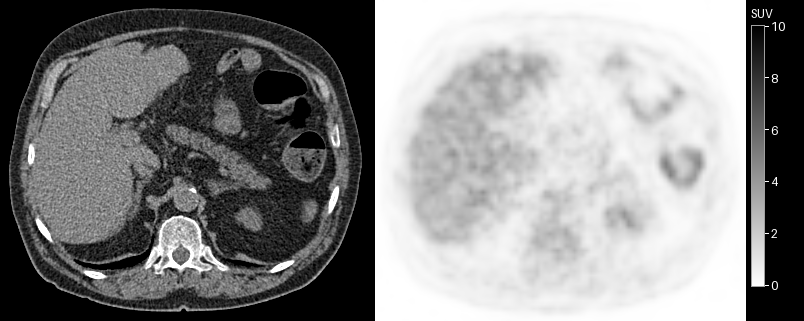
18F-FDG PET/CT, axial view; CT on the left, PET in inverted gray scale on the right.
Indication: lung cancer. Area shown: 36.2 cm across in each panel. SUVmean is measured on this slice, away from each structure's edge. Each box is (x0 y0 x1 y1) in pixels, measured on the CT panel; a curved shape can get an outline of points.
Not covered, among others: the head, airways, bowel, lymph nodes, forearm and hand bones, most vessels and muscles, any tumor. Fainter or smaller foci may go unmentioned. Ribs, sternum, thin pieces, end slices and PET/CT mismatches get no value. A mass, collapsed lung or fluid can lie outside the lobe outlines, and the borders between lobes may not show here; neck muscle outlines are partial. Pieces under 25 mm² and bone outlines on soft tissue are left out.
Abdominal level.
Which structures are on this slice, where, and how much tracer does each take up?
The left adrenal gland is at (207 179 235 195). Right adrenal gland: outline 145,178 149,181 141,190 140,204 137,212 131,217 128,213 130,212 133,192 136,188 136,181. Left kidney at (235 207 261 231). Liver (33 42 187 243): SUVmean 2.7. Right lower lobe at (99 252 147 268). Pancreas outline 167,124 183,125 191,132 203,133 216,144 223,144 271,179 271,183 263,189 236,184 227,167 215,158 191,148 189,144 171,140 165,132: SUVmean 1.4, below the liver. The spleen is at (304 201 315 220). Stomach (213 98 240 134): SUVmean 0.8, well below the liver. Aorta (173 184 198 211): SUVmean 2.2, below the liver. Inferior vena cava: (133 161 155 177). Portal and splenic vein, (115 130 140 144) and (218 165 227 175), SUVmean 2.3, similar to the liver. Left deep back muscles, (185 272 261 295), SUVmean 1.0. Right deep back muscles, (104 272 175 295), SUVmean 1.1. Vertebra, (155 216 210 274), SUVmean 2.4. Right ribs: (28 144 33 163) and (36 218 50 240) and (145 248 158 268) and (84 270 104 277). Left ribs at (332 125 338 144) and (328 185 338 212) and (203 248 227 269) and (272 261 294 271).
A focus of increased uptake lies in the lower chest or upper abdomen, left of the midline, at (288 159 298 176); peak SUV 4.9 in this picture. A focus of increased uptake lies in the lower chest or upper abdomen, left of the midline, at (319 157 325 167); peak SUV 4.7 in this picture.